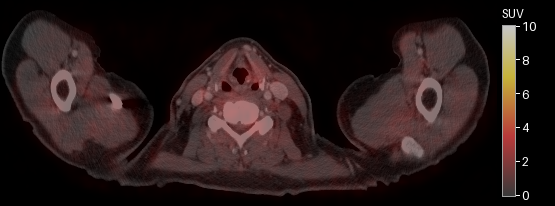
FDG PET/CT, axial view; PET fused with CT.
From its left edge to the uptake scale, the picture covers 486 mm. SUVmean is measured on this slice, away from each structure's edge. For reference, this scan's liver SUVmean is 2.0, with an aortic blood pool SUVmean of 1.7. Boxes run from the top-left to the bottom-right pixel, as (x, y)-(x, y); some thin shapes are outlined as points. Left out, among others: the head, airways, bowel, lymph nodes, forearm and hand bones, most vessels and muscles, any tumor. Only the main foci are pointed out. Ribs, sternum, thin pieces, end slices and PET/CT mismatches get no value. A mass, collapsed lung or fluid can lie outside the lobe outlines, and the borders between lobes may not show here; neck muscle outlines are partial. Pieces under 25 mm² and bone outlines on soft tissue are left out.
The slice passes through the middle of the neck.
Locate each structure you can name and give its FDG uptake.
The left paraspinal muscles (part) are at (249, 141)-(271, 163), mean SUV 0.8. The right paraspinal muscles (part) are at (208, 148)-(227, 160). Left humerus, (416, 77)-(441, 123), mean SUV 0.6. Right humerus (51, 69)-(75, 112): mean SUV 0.7. The left scapula is at (401, 138)-(422, 157). The cervical vertebrae (parts of two levels) are at (226, 102)-(254, 120) and (224, 107)-(237, 121) and (241, 107)-(257, 123) and outline (211, 116) (225, 122) (240, 136) (266, 116) (270, 116) (271, 127) (263, 134) (254, 130) (240, 146) (227, 130) (222, 127) (214, 130) (209, 126), mean SUV 1.3.